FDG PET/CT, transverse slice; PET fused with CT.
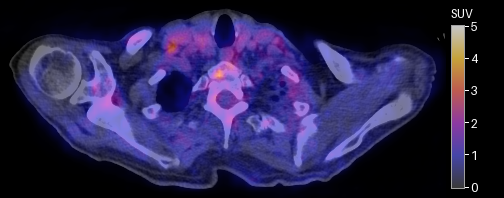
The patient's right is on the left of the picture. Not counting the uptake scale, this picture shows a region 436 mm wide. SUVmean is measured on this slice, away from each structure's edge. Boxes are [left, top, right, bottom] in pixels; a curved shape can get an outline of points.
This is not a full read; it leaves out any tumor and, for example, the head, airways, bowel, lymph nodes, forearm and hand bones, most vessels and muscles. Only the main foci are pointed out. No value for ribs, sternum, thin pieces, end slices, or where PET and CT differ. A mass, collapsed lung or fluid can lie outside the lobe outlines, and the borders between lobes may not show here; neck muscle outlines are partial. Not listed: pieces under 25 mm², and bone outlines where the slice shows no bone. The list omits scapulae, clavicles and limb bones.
The slice passes through the thoracic inlet.
Outlined structures:
Right upper lobe: [158, 75, 190, 111]
Left deep back muscles: [232, 118, 256, 144]; SUVmean 1.0
Right deep back muscles: [191, 112, 220, 143]; SUVmean 0.9
Vertebrae (parts of three levels): [208, 61, 240, 78] and outline 235,79 239,81 242,97 237,98 230,89 221,89 214,96 221,109 228,110 238,102 247,104 247,108 231,119 227,148 224,148 223,122 203,105 208,100 211,82 and [248, 115, 262, 131]; SUVmean 1.8
Right ribs: [149, 70, 165, 84] and [193, 77, 208, 90] and [143, 104, 160, 118]
Left ribs: [281, 66, 297, 81] and [243, 77, 250, 84] and [294, 102, 308, 116] and [262, 115, 284, 131]